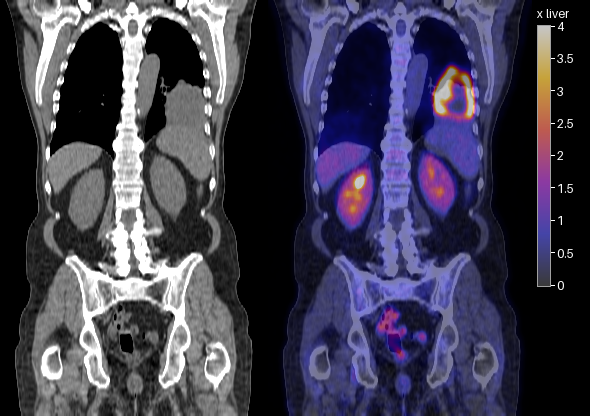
FDG PET/CT, coronal view; CT on the left, PET fused with CT on the right.
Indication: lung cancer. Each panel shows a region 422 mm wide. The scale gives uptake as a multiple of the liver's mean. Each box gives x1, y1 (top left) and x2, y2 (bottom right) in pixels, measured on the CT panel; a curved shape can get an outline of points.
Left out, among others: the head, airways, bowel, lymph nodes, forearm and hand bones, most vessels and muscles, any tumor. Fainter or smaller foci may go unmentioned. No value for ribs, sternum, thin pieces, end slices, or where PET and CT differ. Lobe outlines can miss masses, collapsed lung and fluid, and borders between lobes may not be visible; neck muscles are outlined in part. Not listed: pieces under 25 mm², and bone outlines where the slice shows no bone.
The plane lies in the back part of the trunk.
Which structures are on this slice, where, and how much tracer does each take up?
Outlined structures:
- Left kidney: x1=150 y1=156 x2=185 y2=215; about 1.7 x liver
- Right kidney: x1=69 y1=169 x2=103 y2=227; about 2.4 x liver
- Liver: x1=49 y1=144 x2=102 y2=193; here 1.1 times the whole liver's mean
- Lower lobe of the left lung: outline 148,34 156,34 157,38 162,38 168,44 176,44 182,50 183,55 182,62 171,69 161,88 163,115 165,119 171,119 171,121 166,121 163,127 160,127 155,133 151,133 150,137 144,140 147,116 150,115 150,109 153,105 153,97 161,68 159,53 147,52; about 0.4 x liver
- Lower lobe of the right lung: x1=50 y1=63 x2=121 y2=155; about 0.4 x liver
- Upper lobe of the left lung: outline 159,19 168,19 169,22 175,22 183,31 187,31 190,34 190,40 195,44 202,71 197,68 194,62 191,62 190,58 183,58 183,50 176,43 168,43 162,37 157,37 156,33 150,33 151,28; about 0.3 x liver
- Upper lobe of the right lung: x1=64 y1=22 x2=121 y2=83; about 0.3 x liver
- Spleen: x1=156 y1=125 x2=210 y2=180; about 0.8 x liver
- Aorta: x1=137 y1=53 x2=160 y2=115; about 0.7 x liver
- Left paraspinal muscles: x1=136 y1=0 x2=150 y2=8
- Right paraspinal muscles: x1=110 y1=0 x2=126 y2=12; about 0.5 x liver
- Left gluteus maximus: x1=200 y1=397 x2=214 y2=415 and x1=217 y1=307 x2=229 y2=337
- Right gluteus maximus: x1=37 y1=313 x2=47 y2=337
- Left gluteus medius: x1=188 y1=263 x2=227 y2=340; about 0.3 x liver
- Right gluteus medius: x1=45 y1=266 x2=77 y2=334; about 0.4 x liver
- Left gluteus minimus: x1=191 y1=322 x2=198 y2=331
- Left psoas muscle: outline 145,191 152,209 157,213 160,227 158,227 157,224 153,224 149,218 144,199
- Right psoas muscle: x1=100 y1=194 x2=112 y2=234; about 0.5 x liver
- Left iliac bone and ischium: outline 191,253 200,253 202,259 194,266 183,297 184,321 190,332 190,343 182,353 184,365 178,381 175,381 174,384 169,384 168,387 161,387 158,375 161,375 164,371 169,338 175,324 175,313 171,309 165,309 171,284 170,269 177,269; about 0.5 x liver
- Right iliac bone and ischium: outline 66,256 77,256 77,259 90,272 96,272 94,287 102,312 92,315 90,321 99,344 101,368 109,378 107,387 97,387 96,384 92,384 89,381 87,366 84,362 87,350 83,349 79,343 82,328 85,324 83,297 76,272 69,265 66,265; about 0.6 x liver
- Sacrum: x1=95 y1=266 x2=170 y2=312; about 0.7 x liver
- Left clavicle: x1=177 y1=0 x2=187 y2=8
- Right clavicle: x1=78 y1=0 x2=90 y2=12
- Left femur: x1=205 y1=344 x2=229 y2=387; about 0.1 x liver
- Right femur: x1=41 y1=347 x2=61 y2=381; about 0.2 x liver
- Left humerus: x1=210 y1=0 x2=233 y2=12; about 0.2 x liver
- Right humerus: x1=34 y1=0 x2=60 y2=18; about 0.3 x liver
- Left scapula: outline 188,0 209,0 216,13 225,13 222,37 226,80 222,102 217,102 216,99 219,93 220,78 210,28 208,27 208,22 201,15 190,15 187,8; about 0.4 x liver
- Right scapula: outline 59,6 78,6 80,9 79,21 77,24 67,21 58,31 44,75 39,105 35,88 37,69 44,46 44,34 41,25 43,19 52,19 56,15; about 0.5 x liver
- Vertebrae (parts of 17 levels): x1=126 y1=3 x2=137 y2=15 and x1=133 y1=6 x2=155 y2=21 and x1=109 y1=9 x2=130 y2=24 and x1=122 y1=22 x2=143 y2=40 and x1=123 y1=41 x2=142 y2=55 and x1=123 y1=56 x2=141 y2=71 and x1=123 y1=69 x2=137 y2=83 and x1=124 y1=84 x2=134 y2=96 and x1=122 y1=100 x2=134 y2=115 and x1=117 y1=116 x2=135 y2=127 and x1=114 y1=128 x2=140 y2=143 and x1=113 y1=147 x2=141 y2=165 and x1=113 y1=166 x2=142 y2=184 and x1=115 y1=188 x2=141 y2=205 and x1=116 y1=210 x2=120 y2=221 and x1=136 y1=210 x2=142 y2=218 and x1=106 y1=222 x2=127 y2=246 and x1=131 y1=222 x2=160 y2=249 and outline 143,238 143,240 146,241 147,249 154,250 154,252 144,253 142,265 139,256 136,255 134,250 141,249 and x1=110 y1=241 x2=129 y2=262 and x1=139 y1=260 x2=163 y2=274 and x1=100 y1=263 x2=128 y2=274; about 0.9 x liver
- Right ribs: outline 102,13 108,13 108,18 101,18 100,21 95,21 94,24 90,24 89,27 85,27 84,30 81,30 85,22 89,22 90,19 95,19 96,16 101,16 and x1=111 y1=25 x2=117 y2=30 and x1=120 y1=38 x2=123 y2=46 and x1=67 y1=44 x2=74 y2=52 and x1=61 y1=63 x2=66 y2=71 and x1=57 y1=78 x2=63 y2=87 and x1=53 y1=91 x2=58 y2=99 and x1=53 y1=103 x2=58 y2=115 and x1=51 y1=122 x2=55 y2=133 and x1=45 y1=147 x2=49 y2=162 and x1=45 y1=181 x2=50 y2=193 and x1=56 y1=213 x2=58 y2=218
- Left ribs: outline 157,9 165,9 166,13 174,13 175,16 181,16 186,24 181,24 180,21 175,21 174,18 165,18 164,15 155,15 and x1=144 y1=25 x2=149 y2=30 and x1=192 y1=34 x2=199 y2=43 and x1=199 y1=53 x2=205 y2=62 and x1=203 y1=69 x2=208 y2=77 and x1=204 y1=88 x2=209 y2=96 and x1=205 y1=106 x2=210 y2=115 and x1=205 y1=125 x2=209 y2=133 and x1=210 y1=144 x2=214 y2=159 and x1=210 y1=178 x2=215 y2=190 and x1=202 y1=210 x2=204 y2=215
On PET there is increased uptake at x1=160 y1=163 x2=165 y2=177 and x1=164 y1=188 x2=175 y2=196, in or next to the left kidney (highest among them: up to 2.8 x liver). Increased uptake in or close to the right kidney lies at x1=75 y1=172 x2=98 y2=215; peak above the display maximum of 4 x liver.
An area of increased uptake lies in the chest, left of the midline, next to the lower lobe of the left lung, covering x1=164 y1=66 x2=207 y2=118; peak above the display maximum of 4 x liver. Focal uptake in the lower chest or upper abdomen, left of the midline, at x1=188 y1=116 x2=193 y2=118: up to 2.1 x liver.
Further areas of uptake in the abdomen or pelvis: x1=130 y1=350 x2=133 y2=356, x1=111 y1=325 x2=116 y2=327 and x1=124 y1=313 x2=127 y2=318; highest among them: up to 2.2 x liver.